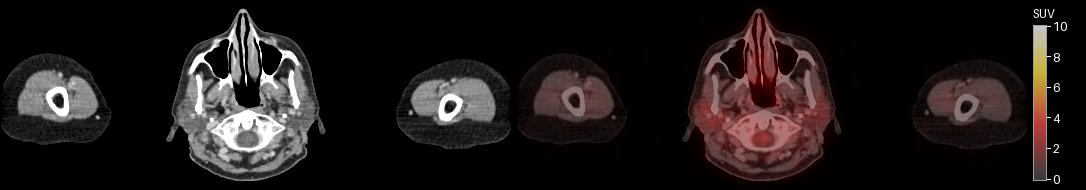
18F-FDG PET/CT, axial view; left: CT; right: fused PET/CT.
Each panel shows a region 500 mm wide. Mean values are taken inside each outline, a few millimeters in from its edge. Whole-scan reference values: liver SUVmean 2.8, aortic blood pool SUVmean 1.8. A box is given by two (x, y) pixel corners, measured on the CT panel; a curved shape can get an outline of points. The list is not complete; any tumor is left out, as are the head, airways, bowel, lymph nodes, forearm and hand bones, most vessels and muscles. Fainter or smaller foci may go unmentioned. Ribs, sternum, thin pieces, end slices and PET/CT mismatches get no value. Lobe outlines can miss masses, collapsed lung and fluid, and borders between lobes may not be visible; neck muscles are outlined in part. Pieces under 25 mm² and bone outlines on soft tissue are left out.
Level of the upper cervical spine.
The left humerus is at (438, 93)-(462, 121), mean SUV 0.4. Right humerus (46, 86)-(68, 116): mean SUV 0.6. The cervical vertebrae (parts of two levels) are at outline (244, 110) (270, 116) (283, 129) (272, 135) (262, 148) (251, 151) (235, 149) (253, 149) (264, 143) (257, 119) (250, 115) (240, 118) (236, 134) (231, 136) (231, 144) (214, 132) (224, 119) and (241, 118)-(251, 128), mean SUV 1.9.